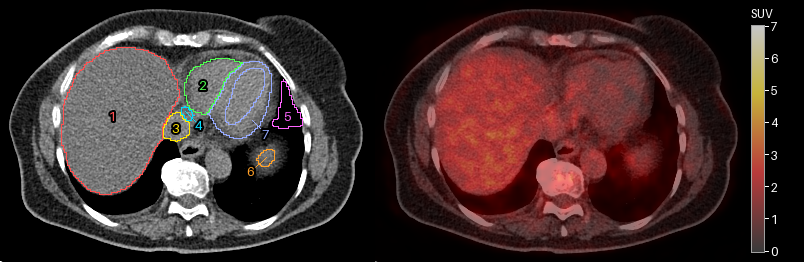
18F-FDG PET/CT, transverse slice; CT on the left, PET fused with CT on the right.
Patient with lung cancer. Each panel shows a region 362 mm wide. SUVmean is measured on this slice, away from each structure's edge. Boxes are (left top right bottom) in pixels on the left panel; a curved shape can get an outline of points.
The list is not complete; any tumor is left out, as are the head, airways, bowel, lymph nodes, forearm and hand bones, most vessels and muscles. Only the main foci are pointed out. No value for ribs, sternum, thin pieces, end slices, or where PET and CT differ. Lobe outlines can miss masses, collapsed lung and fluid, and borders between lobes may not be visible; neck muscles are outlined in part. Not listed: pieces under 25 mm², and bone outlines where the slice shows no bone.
Level of the lung bases and upper abdomen.
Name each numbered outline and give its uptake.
1: liver, SUVmean about 2.3
2: right ventricle, SUVmean about 1.5, below the liver
3: inferior vena cava, SUVmean about 1.9, below the liver
4: right atrium
5: left upper lobe
6: spleen
7: myocardium, SUVmean about 1.2, below the liver
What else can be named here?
Left lower lobe: outline 289,127 300,127 303,143 299,177 289,197 274,213 262,218 240,218 224,210 213,187 226,182 232,171 241,186 248,185 257,192 257,188 279,182 276,179 294,162 290,160 296,145 285,129 and (234 150 242 157); SUVmean about 0.7, well below the liver
Right lower lobe: outline 163,141 174,142 179,155 160,161 159,172 154,172 161,181 160,191 155,200 145,206 130,211 123,208 121,212 100,211 90,206 73,185 70,176 80,188 94,196 113,198 125,194 143,177; SUVmean about 0.9, well below the liver
Left ventricle: (226 69 263 123); SUVmean about 1.1, below the liver
Aorta: (206 150 231 178); SUVmean about 1.8, below the liver
Left deep back muscles: (193 218 231 235); SUVmean about 0.8
Right deep back muscles: (141 216 183 235); SUVmean about 0.8
Sternum: (170 35 202 45)
Vertebrae (parts of three levels): (161 159 180 177) and (163 161 208 197) and (167 204 214 222) and (186 226 191 235); SUVmean about 2.0
Right ribs: (98 35 119 49) and (61 69 72 94) and (53 107 58 126) and (56 149 65 172) and (84 206 117 226)
Left ribs: (267 55 294 89) and (301 106 309 125) and (304 133 309 152) and (295 170 305 197) and (244 218 274 229)